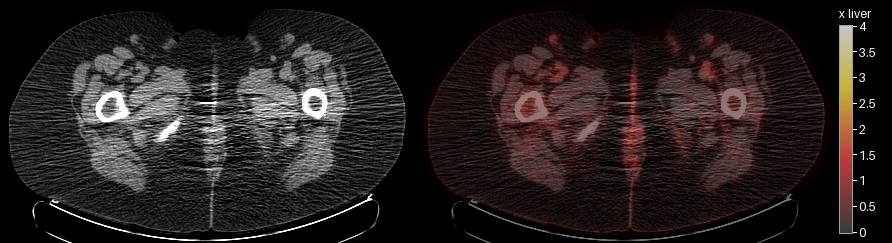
FDG PET/CT, transverse slice; left: CT; right: fused PET/CT.
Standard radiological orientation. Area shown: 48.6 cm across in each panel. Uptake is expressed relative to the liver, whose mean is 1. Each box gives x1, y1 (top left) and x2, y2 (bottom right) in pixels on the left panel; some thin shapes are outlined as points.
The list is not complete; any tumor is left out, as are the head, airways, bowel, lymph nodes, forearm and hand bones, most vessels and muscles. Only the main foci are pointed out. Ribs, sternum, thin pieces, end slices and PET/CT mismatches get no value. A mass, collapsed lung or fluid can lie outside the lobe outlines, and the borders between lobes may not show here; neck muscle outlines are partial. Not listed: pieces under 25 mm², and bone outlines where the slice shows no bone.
The slice passes through the pelvis.
The left gluteus maximus is at x1=288 y1=130 x2=330 y2=184, mean uptake 0.3 times the liver's. Right gluteus maximus x1=86 y1=132 x2=143 y2=186: mean uptake 0.3 times the liver's. The right inferior pubic (ischiopubic) ramus and ischium are at x1=157 y1=119 x2=179 y2=141. The left femur is at x1=302 y1=88 x2=327 y2=118, mean uptake 0.4 times the liver's. Right femur, x1=95 y1=91 x2=129 y2=122, mean uptake 0.6 times the liver's.